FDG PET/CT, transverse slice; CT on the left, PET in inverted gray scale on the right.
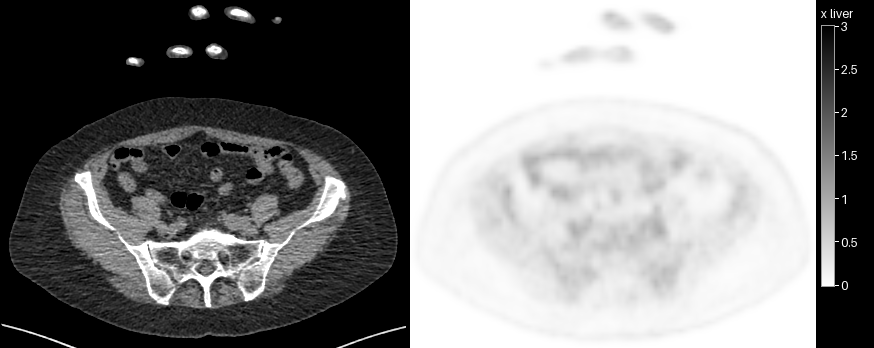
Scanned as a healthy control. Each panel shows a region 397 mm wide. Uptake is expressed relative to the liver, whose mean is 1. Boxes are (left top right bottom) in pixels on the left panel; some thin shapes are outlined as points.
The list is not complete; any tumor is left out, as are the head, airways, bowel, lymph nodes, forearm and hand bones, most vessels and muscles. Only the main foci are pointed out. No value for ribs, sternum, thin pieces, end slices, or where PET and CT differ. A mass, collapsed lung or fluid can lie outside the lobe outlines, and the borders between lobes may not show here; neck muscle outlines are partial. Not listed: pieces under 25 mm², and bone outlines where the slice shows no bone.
Pelvis.
Right iliac artery: (157 221 167 230). Left iliac vein (222 214 256 234): mean uptake 0.7 times the liver's. Right iliac vein: (162 223 178 233). The left deep back muscles are at (214 282 238 305), mean uptake 0.3 times the liver's. Right deep back muscles, (175 283 201 305), mean uptake 0.2 times the liver's. The right gluteus maximus is at (106 277 145 301), mean uptake 0.2 times the liver's. Left gluteus medius outline 339,209 344,211 344,217 327,245 295,273 281,281 272,281 272,268 283,249 300,232 319,225: mean uptake 0.3 times the liver's. Right gluteus medius outline 66,203 79,209 116,241 138,265 141,281 129,281 114,273 72,242 63,219: mean uptake 0.3 times the liver's. The right gluteus minimus is at (75 191 90 217). Left iliacus outline 319,188 322,194 315,213 282,236 271,239 269,228 289,212 307,205: mean uptake 0.2 times the liver's. Left psoas (251 195 278 224): mean uptake 0.3 times the liver's. The right iliopsoas is at (97 189 159 242), mean uptake 0.3 times the liver's. The left ilium is at outline 328,175 344,185 345,196 335,213 292,234 268,266 261,293 246,301 239,287 243,269 260,261 265,243 285,240 316,213, mean uptake 0.6 times the liver's. Right ilium outline 88,171 102,216 135,246 148,241 151,262 170,278 174,290 167,304 160,304 149,294 137,258 114,231 100,224 89,211 85,191 75,180 75,175: mean uptake 0.5 times the liver's. Sacrum, (149 229 262 297), mean uptake 0.5 times the liver's.